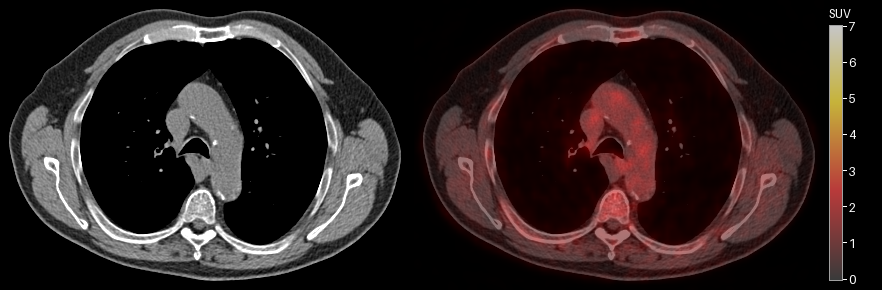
FDG PET/CT, transverse slice; left: CT; right: fused PET/CT.
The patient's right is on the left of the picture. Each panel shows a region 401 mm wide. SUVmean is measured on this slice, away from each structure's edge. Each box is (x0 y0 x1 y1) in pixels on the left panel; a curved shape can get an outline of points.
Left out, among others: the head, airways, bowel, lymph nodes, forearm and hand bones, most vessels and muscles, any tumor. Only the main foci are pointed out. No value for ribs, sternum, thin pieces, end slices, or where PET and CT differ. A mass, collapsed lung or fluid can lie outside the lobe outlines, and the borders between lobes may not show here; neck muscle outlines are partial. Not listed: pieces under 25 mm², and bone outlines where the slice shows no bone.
The slice passes through the chest.
Left lower lobe, (224 171 315 242), SUVmean 0.4. The left upper lobe is at (204 39 326 188), SUVmean 0.4. Right upper lobe, (81 42 208 231), SUVmean 0.4. The aorta is at (178 82 243 201), SUVmean 1.6. Left deep back muscles, (204 242 237 264), SUVmean 0.9. Right deep back muscles, (156 239 191 258), SUVmean 0.9. The left scapula is at outline 354,173 361,176 361,182 348,190 342,207 333,219 316,235 308,238 311,231 336,212 344,196 346,179 348,175. Right scapula: outline 46,157 57,160 59,191 71,210 86,223 85,228 80,225 62,201 56,187 56,176 44,164. Sternum at (193 26 232 42). Vertebrae (parts of two levels), (183 189 214 224) and (181 231 215 251) and (195 252 200 259), SUVmean 2.1. Right ribs: (118 40 142 59) and (73 89 92 121) and (72 140 81 182) and outline 90,206 116,228 132,234 161,232 180,218 182,224 156,242 124,241 113,238 99,225. The left ribs are at (278 46 312 88) and (326 115 337 151) and outline 329,168 331,169 331,174 329,175 328,187 319,207 315,209 312,215 318,199 316,198 316,192 320,187 324,172 and outline 216,224 231,237 253,246 274,245 292,238 280,250 252,253 238,250 217,231.